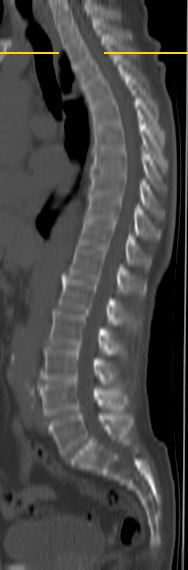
Sagittal CT along the spine; the yellow line, broken over the vertebra, marks the level of the next picture.
Level: T3.
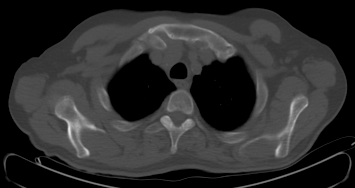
CT, axial slice, bone window.
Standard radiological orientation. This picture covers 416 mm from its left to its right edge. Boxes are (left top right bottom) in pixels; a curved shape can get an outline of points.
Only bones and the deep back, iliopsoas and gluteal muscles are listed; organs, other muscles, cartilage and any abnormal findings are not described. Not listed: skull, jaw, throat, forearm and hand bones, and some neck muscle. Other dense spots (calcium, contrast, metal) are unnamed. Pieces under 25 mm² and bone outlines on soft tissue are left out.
[{"structure": "T3", "location": "(167 90 192 114) and outline 161,120 176,127 193,123 176,141 174,152 171,152 172,143 169,131"}, {"structure": "part of T4", "location": "(146 124 160 132) and (161 116 171 122) and (182 119 192 124)"}, {"structure": "left rib 1", "location": "(218 44 232 59)"}, {"structure": "left rib 2", "location": "(255 77 266 115)"}, {"structure": "left rib 3", "location": "(221 132 241 142)"}, {"structure": "left rib 4", "location": "(196 119 202 128)"}, {"structure": "right rib 1", "location": "(121 47 141 63)"}, {"structure": "right rib 2", "location": "(99 88 109 110)"}, {"structure": "right rib 3", "location": "(116 121 136 130)"}, {"structure": "sternum", "location": "(158 23 208 42)"}, {"structure": "right clavicle", "location": "(148 36 165 48)"}, {"structure": "right humerus", "location": "(53 96 65 107)"}, {"structure": "left scapula", "location": "outline 298,94 304,95 308,103 297,117 287,153 278,156 275,153 275,140 269,141 264,137 262,140 255,139 263,134 274,133 285,124 291,99"}, {"structure": "right scapula", "location": "(54 96 99 157)"}, {"structure": "left paraspinal muscles", "location": "(180 132 205 152)"}, {"structure": "right paraspinal muscles", "location": "(144 131 169 152)"}]